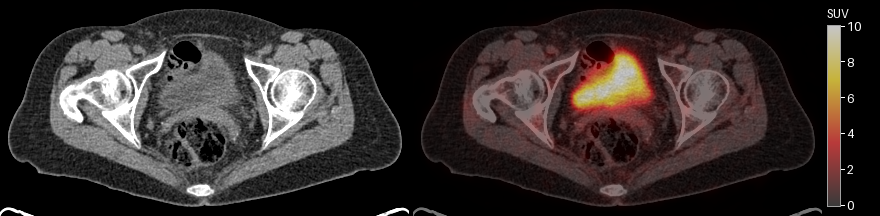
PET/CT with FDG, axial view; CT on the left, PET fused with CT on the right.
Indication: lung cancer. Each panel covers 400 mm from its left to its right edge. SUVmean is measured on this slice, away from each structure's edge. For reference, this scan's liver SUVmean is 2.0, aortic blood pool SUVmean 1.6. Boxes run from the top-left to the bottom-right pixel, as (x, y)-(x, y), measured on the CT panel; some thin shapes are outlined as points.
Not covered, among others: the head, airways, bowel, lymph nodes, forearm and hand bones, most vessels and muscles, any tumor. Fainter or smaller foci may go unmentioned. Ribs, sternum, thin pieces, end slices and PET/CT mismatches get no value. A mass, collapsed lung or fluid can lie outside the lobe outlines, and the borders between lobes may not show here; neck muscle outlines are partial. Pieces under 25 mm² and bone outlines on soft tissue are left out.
The slice passes through the pelvis.
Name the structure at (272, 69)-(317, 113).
Left femur, SUVmean 0.4.
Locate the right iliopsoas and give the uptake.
At (103, 43)-(131, 64); SUVmean 0.6.
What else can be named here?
Right femoral artery: (134, 45)-(141, 51)
Right gluteus maximus: outline (55, 117) (97, 129) (120, 145) (164, 163) (178, 176) (178, 184) (168, 184) (124, 162) (69, 144) (55, 131); SUVmean 0.6
Right femur: (59, 70)-(130, 121); SUVmean 0.5
Right acetabulum, superior pubic ramus and ischium: outline (165, 51) (161, 67) (145, 80) (134, 106) (133, 130) (138, 139) (134, 144) (103, 115) (103, 111) (117, 108) (134, 96) (134, 83) (126, 75) (126, 69) (154, 59); SUVmean 1.0
Right femoral vein: (140, 48)-(145, 53)
Coccyx or lowest sacrum: (189, 185)-(211, 195)
Left femoral artery: (263, 46)-(271, 53)
Left gluteus maximus: outline (343, 114) (351, 117) (351, 128) (342, 141) (244, 181) (233, 184) (225, 181) (232, 166) (261, 156); SUVmean 0.6
Left iliopsoas: (274, 45)-(301, 65); SUVmean 0.6
Left femoral vein: (255, 49)-(264, 56)
Left gluteus medius: (328, 109)-(338, 118)
Left hip bone around the acetabulum: outline (245, 59) (278, 68) (278, 78) (267, 86) (268, 99) (289, 111) (301, 112) (301, 118) (295, 124) (267, 145) (263, 140) (269, 127) (268, 108) (259, 85) (246, 70); SUVmean 0.8
Urinary bladder: (172, 53)-(239, 105); peak above SUV 10, the top of the scale
On PET there is increased uptake at (159, 51)-(237, 109), in or next to the urinary bladder (peak above SUV 10, the top of the scale).